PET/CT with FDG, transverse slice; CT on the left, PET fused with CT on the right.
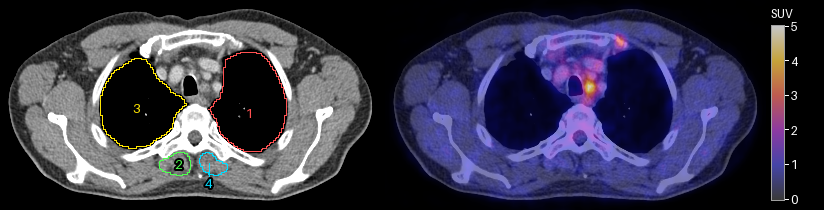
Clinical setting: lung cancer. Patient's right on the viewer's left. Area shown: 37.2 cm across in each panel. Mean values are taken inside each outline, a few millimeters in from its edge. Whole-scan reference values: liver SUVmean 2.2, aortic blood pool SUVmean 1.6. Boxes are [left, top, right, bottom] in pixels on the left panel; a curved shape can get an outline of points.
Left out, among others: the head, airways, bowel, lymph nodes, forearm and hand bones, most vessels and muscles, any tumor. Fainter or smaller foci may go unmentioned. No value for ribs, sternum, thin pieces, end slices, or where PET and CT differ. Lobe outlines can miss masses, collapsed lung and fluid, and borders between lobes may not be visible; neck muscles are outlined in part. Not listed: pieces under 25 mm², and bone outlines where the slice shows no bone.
Chest.
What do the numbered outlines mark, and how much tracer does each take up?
1: upper lobe of the left lung, mean SUV 0.4, well below the liver
2: right paraspinal muscles, mean SUV 0.9
3: upper lobe of the right lung, mean SUV 0.4, well below the liver
4: left paraspinal muscles, mean SUV 0.8
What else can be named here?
Left scapula: outline 326,107 332,111 322,121 319,138 303,165 306,177 284,184 274,191 274,183 291,175 303,160 318,132 316,112
Right scapula: outline 49,113 66,118 68,141 90,165 117,175 125,184 122,186 114,179 90,171 82,181 72,181 68,174 76,166 75,156 66,144 61,128 49,120; mean SUV 0.9
Sternum: [160, 30, 223, 49]
Vertebrae (parts of two levels): [183, 105, 207, 116] and outline 206,118 208,137 219,144 228,157 226,159 220,159 210,148 198,150 203,135 196,128 185,135 193,150 180,148 167,157 160,156 166,144 181,136 183,121 196,123
Right ribs: [140, 44, 149, 57] and [93, 59, 115, 102] and outline 176,122 179,125 178,133 158,152 135,160 125,157 165,137 172,131 and [93, 126, 105, 146]
Left ribs: [270, 55, 290, 98] and outline 213,123 219,135 229,144 262,162 251,165 231,156 211,135 210,129 and [279, 132, 290, 148]
Focal uptake in the chest, near the midline, at [199, 78, 210, 95]: SUV up to 4.8 here.